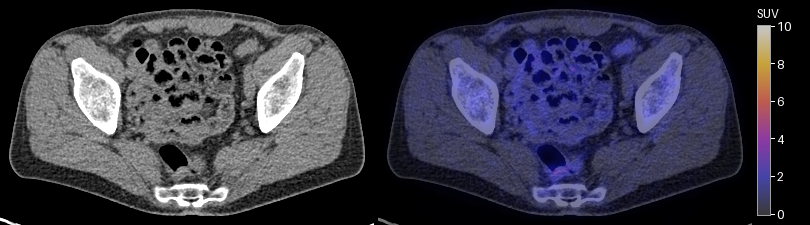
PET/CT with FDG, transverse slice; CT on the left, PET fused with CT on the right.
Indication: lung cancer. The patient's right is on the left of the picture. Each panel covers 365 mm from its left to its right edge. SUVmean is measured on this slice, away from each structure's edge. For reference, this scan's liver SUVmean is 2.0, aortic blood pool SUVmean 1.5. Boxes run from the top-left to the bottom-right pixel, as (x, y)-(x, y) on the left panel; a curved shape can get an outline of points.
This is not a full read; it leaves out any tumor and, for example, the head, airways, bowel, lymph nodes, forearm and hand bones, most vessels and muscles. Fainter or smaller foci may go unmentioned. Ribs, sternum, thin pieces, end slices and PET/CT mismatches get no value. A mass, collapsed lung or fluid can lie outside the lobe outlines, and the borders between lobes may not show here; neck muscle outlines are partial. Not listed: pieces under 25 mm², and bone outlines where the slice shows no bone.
The slice passes through the pelvis.
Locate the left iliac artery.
At (244, 61)-(252, 75).
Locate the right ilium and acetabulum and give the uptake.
At (72, 58)-(120, 134); SUVmean 1.6.
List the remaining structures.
Left gluteus maximus: (235, 133)-(338, 194); SUVmean 0.6
Sacrum: (155, 184)-(228, 206); SUVmean 1.2
Right iliopsoas: (67, 39)-(123, 80); SUVmean 0.9
Right gluteus medius: (27, 65)-(71, 135); SUVmean 0.7
Left gluteus minimus: outline (313, 55) (320, 58) (317, 95) (305, 111) (286, 121) (304, 94) (307, 65); SUVmean 0.8
Right gluteus maximus: outline (33, 130) (53, 136) (72, 136) (117, 153) (148, 185) (151, 197) (141, 197) (97, 172) (42, 157) (33, 148); SUVmean 0.6
Left ilium: (258, 53)-(303, 132); SUVmean 1.6
Right iliac artery: (125, 56)-(134, 64)
Right gluteus minimus: outline (56, 59) (63, 64) (67, 92) (87, 123) (67, 114) (53, 95) (50, 70); SUVmean 0.7
Right iliac vein: (127, 61)-(138, 78)
Left iliopsoas: (252, 35)-(306, 83); SUVmean 0.8
Left gluteus medius: (278, 56)-(345, 141); SUVmean 0.7
Left iliac vein: (244, 76)-(254, 98)